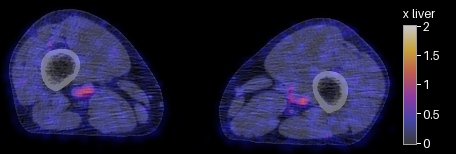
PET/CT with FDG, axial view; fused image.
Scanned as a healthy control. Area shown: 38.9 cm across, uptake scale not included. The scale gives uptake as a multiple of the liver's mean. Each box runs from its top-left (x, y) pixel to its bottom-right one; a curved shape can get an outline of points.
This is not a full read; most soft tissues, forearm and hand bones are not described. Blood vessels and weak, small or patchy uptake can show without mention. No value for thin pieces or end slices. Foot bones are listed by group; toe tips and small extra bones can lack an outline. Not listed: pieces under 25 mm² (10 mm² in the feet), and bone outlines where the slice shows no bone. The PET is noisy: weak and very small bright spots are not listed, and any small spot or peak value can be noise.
The slice passes through the thighs.
Structures:
Left femur: (312, 70) to (347, 112); mean uptake 0.1 times the liver's
Right femur: (40, 49) to (79, 90); mean uptake 0.1 times the liver's